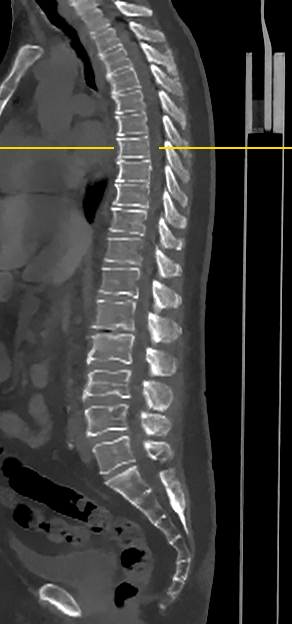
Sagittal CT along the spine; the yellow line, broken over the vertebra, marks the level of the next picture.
The line runs through the body of T7.
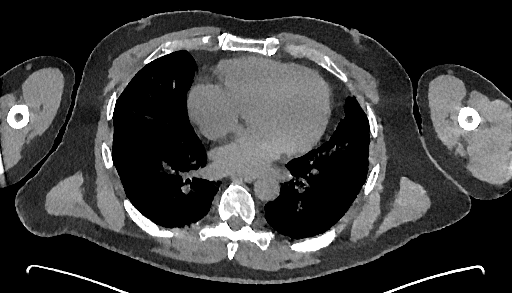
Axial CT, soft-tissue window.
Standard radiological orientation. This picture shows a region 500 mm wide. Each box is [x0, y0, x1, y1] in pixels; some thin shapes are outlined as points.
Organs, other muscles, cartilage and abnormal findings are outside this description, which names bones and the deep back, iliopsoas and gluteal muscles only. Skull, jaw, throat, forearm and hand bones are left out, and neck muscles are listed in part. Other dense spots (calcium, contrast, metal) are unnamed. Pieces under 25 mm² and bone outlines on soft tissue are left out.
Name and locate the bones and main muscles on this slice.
On this slice:
Part of T6: [227, 244, 237, 259]
T7 vertebra: [218, 186, 255, 222] and [212, 224, 268, 246] and [201, 232, 206, 237]
Left 4th rib: [321, 56, 347, 82]
Left 5th rib: [368, 107, 376, 137]
Left 6th rib: [365, 166, 377, 197]
Left 7th rib: [289, 232, 333, 251]
Right 4th rib: [143, 43, 170, 63]
Right 5th rib: [107, 93, 114, 120]
Right 6th rib: [103, 146, 113, 169]
Right 7th rib: outline 123,200 161,229 176,234 153,235 141,228 132,219
Sternum: [229, 35, 263, 53]
Left humerus: [459, 106, 481, 130]
Right humerus: [6, 105, 28, 128]
Left deep back muscles: [237, 243, 283, 265]
Right deep back muscles: [180, 236, 225, 259]